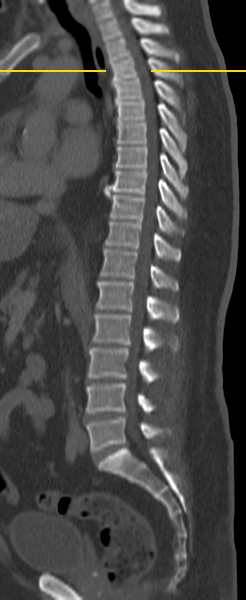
The yellow line on this side view shows where the following axial slice lies.
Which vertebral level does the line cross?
Level: T4.
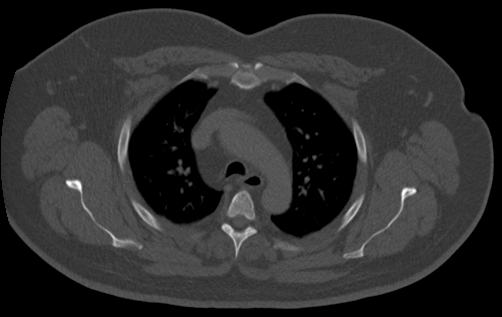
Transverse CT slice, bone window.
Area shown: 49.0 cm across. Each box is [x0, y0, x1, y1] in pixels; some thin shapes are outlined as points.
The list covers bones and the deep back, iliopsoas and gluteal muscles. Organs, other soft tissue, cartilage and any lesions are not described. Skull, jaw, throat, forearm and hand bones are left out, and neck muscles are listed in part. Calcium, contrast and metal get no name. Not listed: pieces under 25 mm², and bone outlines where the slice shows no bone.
Labeled structures:
- T4 vertebra: [228, 191, 254, 219] and outline 223,225 231,226 238,233 252,228 256,232 242,240 235,255 234,240 221,229
- Left 2nd rib: [289, 74, 308, 85]
- Left 3rd rib: [354, 122, 365, 162]
- Left 4th rib: [338, 196, 362, 230]
- Left 5th rib: [276, 242, 291, 249]
- Right 2nd rib: [177, 69, 200, 84]
- Right 3rd rib: [118, 119, 130, 170]
- Right 4th rib: [132, 200, 162, 230]
- Sternum: [232, 63, 260, 89]
- Left scapula: outline 404,187 413,187 416,191 405,199 399,215 388,227 365,244 361,256 344,256 347,252 357,250 394,217 400,207 401,191
- Right scapula: outline 68,179 80,181 84,204 100,225 120,239 134,240 140,247 113,245 110,235 95,223 82,206 79,193 66,185
- Left deep back muscles: [243, 237, 276, 264]
- Right deep back muscles: [197, 233, 233, 261]